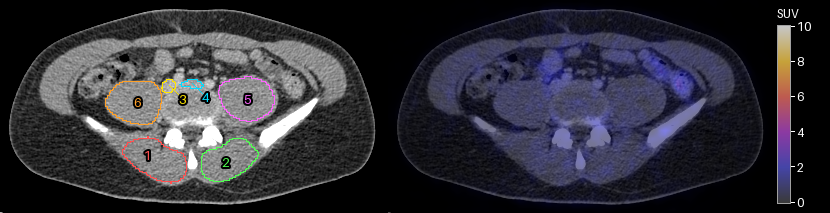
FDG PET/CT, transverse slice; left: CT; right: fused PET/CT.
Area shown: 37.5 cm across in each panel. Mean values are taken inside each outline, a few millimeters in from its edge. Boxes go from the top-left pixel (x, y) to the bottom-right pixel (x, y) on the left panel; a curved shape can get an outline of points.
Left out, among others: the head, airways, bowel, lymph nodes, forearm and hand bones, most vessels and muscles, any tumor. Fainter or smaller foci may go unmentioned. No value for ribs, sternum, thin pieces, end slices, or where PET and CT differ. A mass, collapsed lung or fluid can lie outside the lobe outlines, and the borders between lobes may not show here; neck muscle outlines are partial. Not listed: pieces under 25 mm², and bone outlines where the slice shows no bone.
Lower abdomen, at the iliac crests.
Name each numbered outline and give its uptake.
1: right paraspinal muscles, mean SUV 0.7
2: left paraspinal muscles, mean SUV 0.7
3: right common iliac vein
4: left common iliac vein
5: left psoas muscle, mean SUV 0.6
6: right psoas muscle, mean SUV 0.7
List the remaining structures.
Left common iliac artery: (204, 79) to (214, 88)
Right common iliac artery: (173, 73) to (183, 83)
Left iliac bone: outline (315, 98) (317, 101) (311, 111) (271, 145) (266, 148) (259, 143) (264, 130); mean SUV 1.3
Right iliac bone: (85, 116) to (112, 134)
Vertebrae (parts of two levels): (195, 119) to (209, 123) and (202, 127) to (221, 141) and (164, 130) to (180, 143) and (170, 136) to (183, 148) and (201, 136) to (215, 145) and (189, 153) to (195, 168)